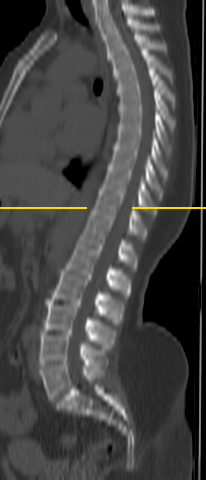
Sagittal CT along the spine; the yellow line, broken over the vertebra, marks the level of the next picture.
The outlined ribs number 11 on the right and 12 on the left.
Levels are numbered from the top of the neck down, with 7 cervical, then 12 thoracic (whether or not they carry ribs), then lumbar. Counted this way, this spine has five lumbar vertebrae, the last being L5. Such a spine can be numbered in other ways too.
The line runs through the body of T11.
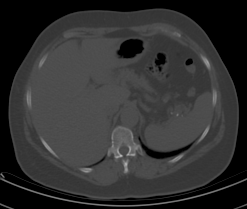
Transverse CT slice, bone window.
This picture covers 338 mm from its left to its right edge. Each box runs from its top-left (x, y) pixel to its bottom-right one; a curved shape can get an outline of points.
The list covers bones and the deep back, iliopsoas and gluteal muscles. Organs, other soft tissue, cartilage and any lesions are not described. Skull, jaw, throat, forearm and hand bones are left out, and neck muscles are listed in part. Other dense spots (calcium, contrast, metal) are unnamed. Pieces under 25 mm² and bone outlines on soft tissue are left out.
The part of T10 is at (122, 160) to (128, 172). T11 vertebra: (111, 126) to (135, 157). Left 7th rib at (201, 56) to (210, 69). Left 8th rib: (213, 90) to (216, 106). Left 9th rib: (198, 127) to (208, 142). The left 10th rib is at (168, 155) to (182, 163). The left 11th rib is at (136, 145) to (141, 152). Right 7th rib at (39, 55) to (46, 67). Right 8th rib: (27, 91) to (30, 108). Right 9th rib: (41, 138) to (57, 157). The right 10th rib is at (80, 168) to (92, 172). Left deep back muscles at (129, 159) to (160, 176). Right deep back muscles at (94, 161) to (122, 182).